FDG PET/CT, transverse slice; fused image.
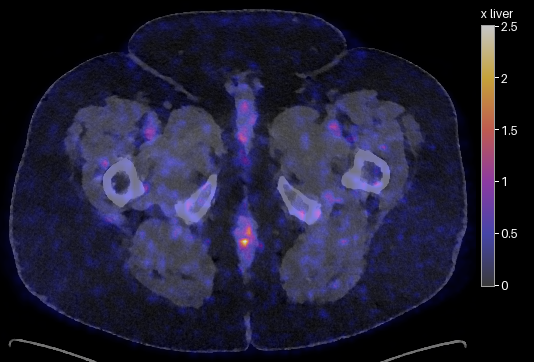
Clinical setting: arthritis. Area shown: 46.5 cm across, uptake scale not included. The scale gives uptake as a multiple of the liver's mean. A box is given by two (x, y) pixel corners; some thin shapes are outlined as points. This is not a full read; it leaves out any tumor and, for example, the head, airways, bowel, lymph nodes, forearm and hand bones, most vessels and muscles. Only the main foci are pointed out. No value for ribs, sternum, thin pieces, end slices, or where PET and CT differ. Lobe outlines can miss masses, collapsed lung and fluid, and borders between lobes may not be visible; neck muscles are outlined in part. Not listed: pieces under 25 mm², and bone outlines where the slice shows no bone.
Pelvic level.
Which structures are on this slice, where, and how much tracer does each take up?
Outlined structures:
- Left gluteus maximus: (286, 212)-(374, 299); mean uptake 0.2 times the liver's
- Right gluteus maximus: (127, 223)-(210, 302); mean uptake 0.2 times the liver's
- Left ischium: (278, 176)-(320, 224); mean uptake 0.3 times the liver's
- Right ischium: (176, 174)-(215, 224); mean uptake 0.4 times the liver's
- Left femur: (342, 148)-(390, 193); mean uptake 0.3 times the liver's
- Right femur: (103, 157)-(143, 207); mean uptake 0.2 times the liver's